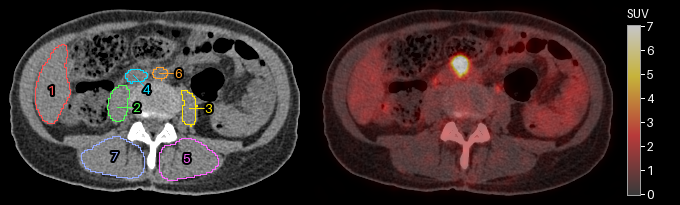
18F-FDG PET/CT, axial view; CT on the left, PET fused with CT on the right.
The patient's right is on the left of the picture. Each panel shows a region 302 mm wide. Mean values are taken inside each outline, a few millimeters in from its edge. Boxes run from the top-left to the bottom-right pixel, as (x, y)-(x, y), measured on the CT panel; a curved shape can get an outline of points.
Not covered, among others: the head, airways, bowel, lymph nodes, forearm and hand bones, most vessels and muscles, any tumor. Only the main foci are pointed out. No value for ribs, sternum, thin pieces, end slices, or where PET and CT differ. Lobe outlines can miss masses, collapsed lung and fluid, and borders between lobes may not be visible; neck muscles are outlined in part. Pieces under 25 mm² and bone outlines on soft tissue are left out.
Abdominal level.
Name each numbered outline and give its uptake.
1: liver
2: right psoas, SUVmean 1.0
3: left psoas, SUVmean 1.0
4: inferior vena cava
5: left deep back muscles, SUVmean 0.6
6: aorta
7: right deep back muscles, SUVmean 0.6
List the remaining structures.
Vertebrae (parts of two levels): (128, 122)-(141, 140) and (165, 124)-(175, 140) and outline (139, 130) (146, 133) (150, 142) (155, 142) (162, 130) (169, 136) (169, 141) (161, 141) (155, 145) (155, 160) (152, 168) (147, 163) (152, 147) (149, 141) (135, 138)
Further areas of uptake in the abdomen or pelvis: (138, 55)-(155, 76); peak above SUV 7, the top of the scale.